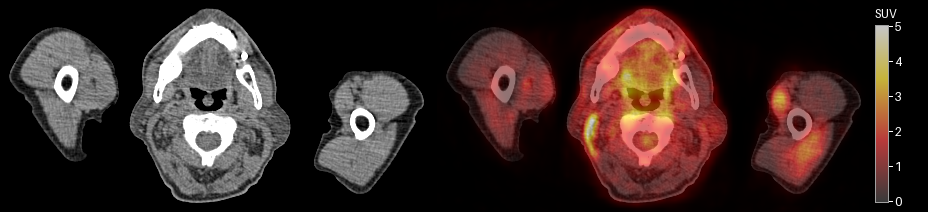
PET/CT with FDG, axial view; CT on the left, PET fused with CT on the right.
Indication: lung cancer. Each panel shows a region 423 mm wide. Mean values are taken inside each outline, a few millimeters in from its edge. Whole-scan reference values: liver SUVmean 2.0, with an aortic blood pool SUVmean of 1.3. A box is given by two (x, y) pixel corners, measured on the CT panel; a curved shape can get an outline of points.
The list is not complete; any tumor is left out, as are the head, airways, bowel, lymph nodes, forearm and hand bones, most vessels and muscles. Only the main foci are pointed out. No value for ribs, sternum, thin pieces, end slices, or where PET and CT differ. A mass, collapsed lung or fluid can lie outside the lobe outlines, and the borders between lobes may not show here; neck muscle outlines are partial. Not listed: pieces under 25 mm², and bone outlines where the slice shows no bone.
Level of the upper cervical spine.
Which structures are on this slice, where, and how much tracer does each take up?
Outlined structures:
Left humerus: (350, 107)-(374, 139); SUVmean about 0.7
Right humerus: (55, 65)-(77, 102); SUVmean about 0.6
Cervical vertebra: (183, 114)-(236, 165); SUVmean about 1.8
Focal uptake at the level of the upper neck, far right of the midline, at (147, 114)-(160, 153): peak over SUV 5, where the scale ends. Increased uptake at the level of the upper neck, near the midline, next to the spine covers (181, 58)-(241, 120) (peak SUV 4.4 in this picture). There is a focus of increased uptake at the level of the upper neck, near the midline, next to the spine (peak SUV 3.8 in this picture), at (185, 106)-(214, 117). There is a focus of increased uptake in the left arm or shoulder (peak SUV 3.4 in this picture), at (337, 92)-(347, 106). Focal uptake at the level of the upper neck, over 4 cm in front of the spine, near the midline, at (215, 42)-(222, 49): peak SUV 2.9 in this picture. A focus of increased uptake lies at the level of the upper neck, over 4 cm in front of the spine, near the midline, at (206, 52)-(215, 60); peak SUV 2.9 in this picture. At the edge of a vertebra, degenerative change or muscle can take up FDG; infection, inflammation or a tumor can look the same.